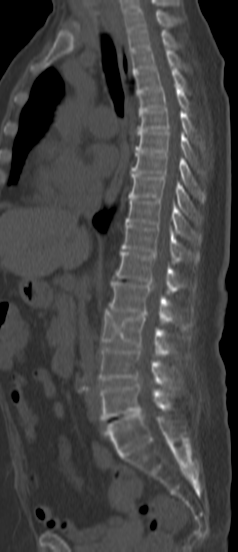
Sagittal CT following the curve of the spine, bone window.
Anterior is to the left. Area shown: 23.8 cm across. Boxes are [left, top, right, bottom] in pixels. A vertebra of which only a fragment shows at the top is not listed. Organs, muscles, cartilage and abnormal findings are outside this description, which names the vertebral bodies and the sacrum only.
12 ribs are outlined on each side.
Numbering runs down from C1 and counts 12 vertebrae as thoracic, with or without ribs. That leaves four lumbar vertebrae above the sacrum. Such a spine can be numbered in other ways too.
The vertebral bodies shown are:
- C7: [121, 0, 138, 10] (cut by the top edge)
- T1: [124, 12, 144, 29]
- T2: [127, 31, 149, 47]
- T3: [132, 51, 153, 68]
- T4: [135, 70, 159, 89]
- T5: [139, 90, 164, 109]
- T6: [140, 111, 167, 130]
- T7: [139, 132, 169, 152]
- T8: [136, 153, 167, 173]
- T9: [132, 177, 164, 197]
- T10: [129, 201, 159, 224]
- T11: [124, 228, 156, 251]
- T12: [118, 252, 153, 280]
- L1: [111, 282, 149, 311]
- L2: [101, 316, 142, 342]
- L3: [100, 351, 138, 378]
- L4: [101, 387, 138, 416]
- Sacrum and coccyx: [103, 411, 208, 539]